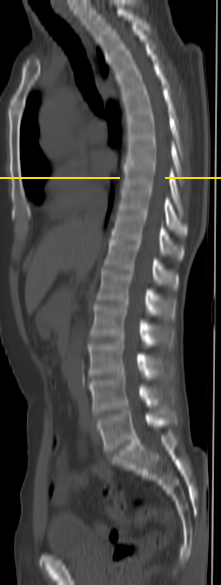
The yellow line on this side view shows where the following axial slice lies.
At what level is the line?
The line crosses the T9 vertebral body.
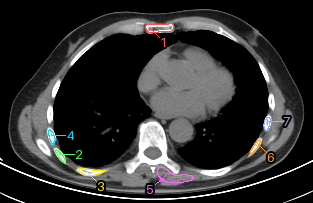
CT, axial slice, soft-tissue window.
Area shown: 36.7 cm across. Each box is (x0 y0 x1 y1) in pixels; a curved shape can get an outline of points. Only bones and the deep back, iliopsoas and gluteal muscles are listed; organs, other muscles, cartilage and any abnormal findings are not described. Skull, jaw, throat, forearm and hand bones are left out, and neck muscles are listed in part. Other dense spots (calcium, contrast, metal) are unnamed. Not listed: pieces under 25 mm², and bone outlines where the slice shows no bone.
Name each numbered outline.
1: sternum
2: right 8th rib
3: right 9th rib
4: right 7th rib
5: left deep back muscles
6: left 8th rib
7: left 7th rib
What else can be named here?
T9 vertebra: (125 122 179 172)
Left 4th rib: (218 29 236 41)
Left 5th rib: (260 65 268 82)
Left 6th rib: (269 95 273 109)
Left 9th rib: (199 167 229 175)
Right 4th rib: (70 44 92 65)
Right 5th rib: (52 82 59 97)
Right 6th rib: (48 108 52 123)
Right scapula: (37 139 50 155)
Right deep back muscles: (112 165 149 182)